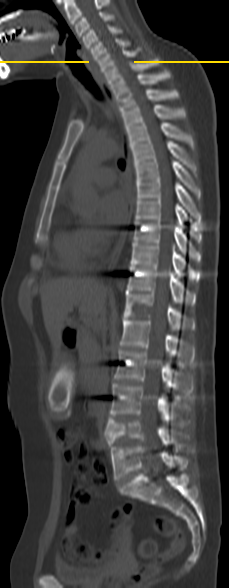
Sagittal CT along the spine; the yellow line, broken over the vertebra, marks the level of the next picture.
The line crosses the C6 vertebral body.
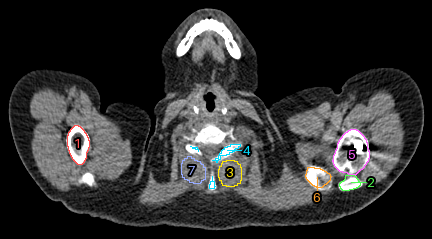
CT, axial slice, soft-tissue window.
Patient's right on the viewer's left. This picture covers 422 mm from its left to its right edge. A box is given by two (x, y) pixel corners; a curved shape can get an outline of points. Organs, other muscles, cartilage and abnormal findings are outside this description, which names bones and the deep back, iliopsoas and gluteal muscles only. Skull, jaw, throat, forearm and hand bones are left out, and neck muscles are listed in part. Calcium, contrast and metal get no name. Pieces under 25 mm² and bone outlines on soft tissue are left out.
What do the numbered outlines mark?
1: right humerus
2: left scapula
3: left paraspinal muscles (part)
4: C7
5: left humerus
6: left clavicle
7: right paraspinal muscles (part)
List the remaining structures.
C6: (195, 126)-(232, 142) and (186, 146)-(198, 152) and (184, 136)-(192, 140)
Right scapula: (79, 173)-(93, 185)